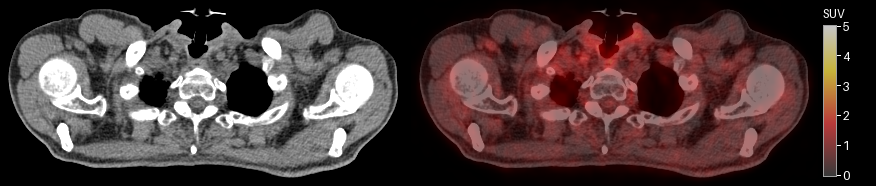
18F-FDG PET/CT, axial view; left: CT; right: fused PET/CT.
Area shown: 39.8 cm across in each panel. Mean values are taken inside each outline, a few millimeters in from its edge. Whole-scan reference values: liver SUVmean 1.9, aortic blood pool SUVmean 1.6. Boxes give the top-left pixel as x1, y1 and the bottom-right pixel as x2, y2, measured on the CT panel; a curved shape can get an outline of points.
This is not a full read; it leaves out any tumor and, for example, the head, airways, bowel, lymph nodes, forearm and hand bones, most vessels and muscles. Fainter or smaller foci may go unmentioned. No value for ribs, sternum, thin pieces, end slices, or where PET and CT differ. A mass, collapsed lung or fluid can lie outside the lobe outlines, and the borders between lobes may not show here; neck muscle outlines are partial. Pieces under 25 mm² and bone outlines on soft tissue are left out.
Lower neck and top of the chest.
| Structure | Location | Uptake |
|---|---|---|
| right upper lobe | x1=141 y1=78 x2=166 y2=105 | - |
| left thyroid lobe | x1=208 y1=40 x2=220 y2=53 | - |
| left deep back muscles | x1=201 y1=123 x2=231 y2=148 | SUVmean about 0.8 |
| right deep back muscles | x1=161 y1=120 x2=191 y2=147 | SUVmean about 0.8 |
| left clavicle | x1=262 y1=37 x2=281 y2=61 | SUVmean about 0.7 |
| right clavicle | x1=126 y1=40 x2=145 y2=68 | SUVmean about 0.8 |
| left humerus | x1=332 y1=64 x2=373 y2=108 | SUVmean about 0.4 |
| right humerus | x1=38 y1=57 x2=78 y2=99 | SUVmean about 0.5 |
| left scapula | x1=304 y1=90 x2=356 y2=119 and x1=329 y1=128 x2=346 y2=156 | SUVmean about 0.6 |
| right scapula | x1=51 y1=86 x2=106 y2=114 and x1=56 y1=123 x2=72 y2=150 | SUVmean about 0.6 |
| vertebrae (parts of three levels) | x1=187 y1=69 x2=211 y2=77 and x1=179 y1=78 x2=215 y2=99 and outline 175,103 186,104 196,115 201,114 207,106 217,109 211,116 202,117 198,121 197,140 195,124 189,117 182,116 176,111 and x1=158 y1=111 x2=175 y2=125 and x1=216 y1=115 x2=231 y2=126 and x1=192 y1=144 x2=195 y2=153 | SUVmean about 0.6 |
| right ribs | x1=136 y1=67 x2=145 y2=75 and x1=173 y1=77 x2=182 y2=86 and x1=121 y1=86 x2=138 y2=97 and x1=132 y1=109 x2=157 y2=119 | - |
| left ribs | x1=263 y1=63 x2=270 y2=71 and x1=268 y1=75 x2=286 y2=91 and x1=215 y1=80 x2=228 y2=92 and x1=230 y1=104 x2=286 y2=125 | - |